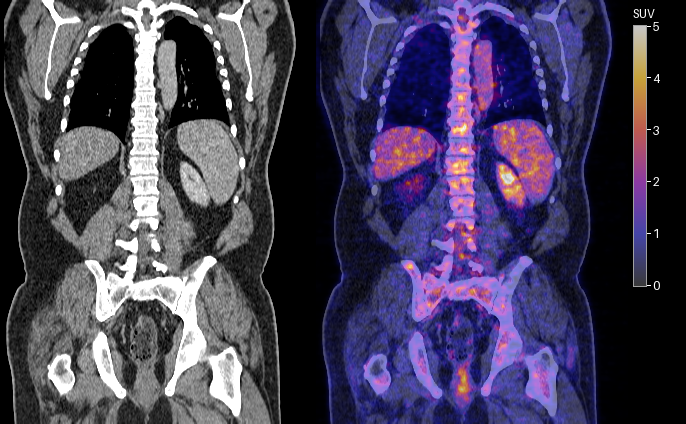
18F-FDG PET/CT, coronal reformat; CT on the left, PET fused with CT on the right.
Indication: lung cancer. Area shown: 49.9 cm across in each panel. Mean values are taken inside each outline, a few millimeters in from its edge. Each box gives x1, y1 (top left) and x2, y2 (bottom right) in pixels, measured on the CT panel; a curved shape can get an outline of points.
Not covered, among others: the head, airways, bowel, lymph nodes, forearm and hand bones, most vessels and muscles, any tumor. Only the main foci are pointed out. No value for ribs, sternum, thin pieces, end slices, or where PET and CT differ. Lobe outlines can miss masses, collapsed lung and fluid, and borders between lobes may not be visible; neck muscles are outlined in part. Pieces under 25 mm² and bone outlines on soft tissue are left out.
The plane lies in the back part of the trunk.
Left kidney, x1=179 y1=161 x2=209 y2=205, SUVmean about 3.6. Liver, x1=58 y1=128 x2=118 y2=179, SUVmean about 2.4. The left lower lobe is at x1=169 y1=51 x2=228 y2=127, SUVmean about 0.8. The right lower lobe is at x1=66 y1=56 x2=132 y2=142, SUVmean about 0.7. Left upper lobe, x1=164 y1=17 x2=215 y2=68, SUVmean about 0.6. Right upper lobe x1=83 y1=24 x2=132 y2=68: SUVmean about 0.8. The spleen is at x1=176 y1=120 x2=238 y2=203, SUVmean about 2.4. Aorta x1=157 y1=39 x2=177 y2=110: SUVmean about 2.0. Left deep back muscles at x1=154 y1=0 x2=162 y2=3. Right deep back muscles at x1=122 y1=0 x2=138 y2=7. Right gluteus maximus, x1=30 y1=310 x2=50 y2=361, SUVmean about 0.6. The left gluteus medius is at x1=202 y1=265 x2=249 y2=342, SUVmean about 0.6. Right gluteus medius x1=56 y1=263 x2=93 y2=325 and x1=49 y1=336 x2=62 y2=354: SUVmean about 0.6. Left gluteus minimus, outline 202,313 206,319 208,327 217,336 220,344 214,344 207,337 204,331 204,325 202,324, SUVmean about 0.6. Left psoas, x1=160 y1=180 x2=182 y2=254, SUVmean about 1.0. Left iliopsoas: x1=185 y1=266 x2=193 y2=273. Right psoas, x1=115 y1=180 x2=128 y2=222, SUVmean about 0.8. Left ilium, acetabulum and ischium, outline 207,255 211,255 215,262 196,289 194,300 196,325 203,334 205,344 203,348 199,349 195,363 186,367 176,377 171,395 166,395 165,386 174,372 176,356 183,335 183,319 175,312 182,292 182,281 185,276 185,285 188,281 195,279 193,274 204,262 204,257, SUVmean about 1.5. Right hip bone, x1=92 y1=332 x2=125 y2=397, SUVmean about 1.5. Right ilium x1=85 y1=259 x2=111 y2=320: SUVmean about 1.8. Sacrum, x1=106 y1=272 x2=182 y2=312, SUVmean about 2.0. Left femur x1=196 y1=345 x2=240 y2=415: SUVmean about 1.3. The right femur is at x1=48 y1=355 x2=73 y2=393, SUVmean about 1.1. The left scapula is at outline 243,0 249,0 249,1 246,1 245,3 243,4 243,7 242,8 242,10 241,11 241,14 240,15 240,18 239,19 239,23 240,24 240,29 242,30 242,33 243,34 243,38 245,41 246,52 248,56 248,63 249,64 249,68 250,69 250,74 251,75 251,82 250,83 251,84 251,100 248,100 248,99 246,97 247,86 249,83 249,71 247,68 247,64 246,63 246,60 245,59 245,54 244,53 244,43 243,42 243,39 242,38 242,36 241,35 241,32 239,31 239,28 237,24 235,22 231,22 230,20 225,20 224,18 221,18 220,16 218,16 219,13 224,13 225,15 231,15 232,13 234,13 235,12 236,9 238,9 240,8 241,6 243,5, SUVmean about 1.1. The right scapula is at outline 41,0 53,0 53,8 59,17 77,17 79,19 79,22 62,23 56,30 50,51 50,68 46,79 48,98 45,97 44,84 55,23 49,9, SUVmean about 0.7. Vertebrae (parts of 17 levels), x1=138 y1=0 x2=154 y2=8 and x1=150 y1=4 x2=165 y2=14 and x1=122 y1=8 x2=140 y2=20 and x1=136 y1=19 x2=156 y2=35 and x1=139 y1=38 x2=156 y2=50 and x1=135 y1=51 x2=153 y2=63 and x1=135 y1=64 x2=153 y2=76 and x1=136 y1=77 x2=154 y2=89 and x1=132 y1=92 x2=154 y2=104 and x1=132 y1=107 x2=156 y2=121 and x1=132 y1=122 x2=156 y2=138 and x1=130 y1=139 x2=157 y2=155 and x1=129 y1=158 x2=156 y2=173 and x1=132 y1=176 x2=158 y2=192 and x1=133 y1=197 x2=157 y2=215 and x1=145 y1=218 x2=157 y2=228 and x1=130 y1=220 x2=138 y2=230 and x1=116 y1=238 x2=135 y2=250 and x1=151 y1=240 x2=159 y2=250 and x1=118 y1=255 x2=135 y2=271 and x1=153 y1=261 x2=165 y2=271, SUVmean about 2.5 outside the focus. Right ribs: x1=124 y1=23 x2=133 y2=27 and x1=88 y1=26 x2=98 y2=37 and x1=135 y1=34 x2=137 y2=40 and x1=80 y1=43 x2=86 y2=50 and x1=74 y1=58 x2=79 y2=65 and x1=70 y1=69 x2=76 y2=76 and x1=66 y1=81 x2=72 y2=87 and x1=63 y1=96 x2=68 y2=104 and x1=61 y1=118 x2=65 y2=130 and x1=54 y1=150 x2=58 y2=160 and x1=55 y1=186 x2=60 y2=194. The left ribs are at outline 169,2 173,2 174,4 178,4 179,6 184,6 185,8 192,9 196,13 196,16 190,14 189,12 185,12 184,10 180,10 179,8 167,8 and x1=157 y1=19 x2=162 y2=27 and x1=204 y1=24 x2=211 y2=33 and x1=157 y1=34 x2=159 y2=37 and x1=214 y1=41 x2=219 y2=50 and x1=218 y1=56 x2=222 y2=65 and x1=220 y1=69 x2=226 y2=76 and x1=223 y1=81 x2=229 y2=89 and x1=226 y1=99 x2=231 y2=108 and x1=230 y1=126 x2=235 y2=136 and x1=240 y1=158 x2=243 y2=168 and x1=233 y1=197 x2=237 y2=202.
On PET there is increased uptake at x1=184 y1=167 x2=187 y2=170, x1=185 y1=173 x2=197 y2=183 and x1=189 y1=189 x2=194 y2=192, in or next to the left kidney (highest among them: peak over SUV 5, where the scale ends).
Focal uptake in the spine, at x1=138 y1=163 x2=141 y2=166: peak SUV 4.5 in this picture.
There is also increased uptake at x1=143 y1=388 x2=146 y2=391 and x1=146 y1=375 x2=148 y2=380 (highest among them: peak SUV 4.6 in this picture), outside the named organs.